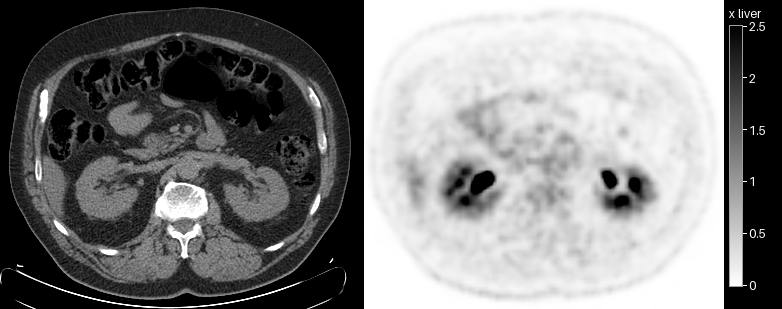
18F-FDG PET/CT, axial view; left: CT; right: PET, darker meaning more uptake.
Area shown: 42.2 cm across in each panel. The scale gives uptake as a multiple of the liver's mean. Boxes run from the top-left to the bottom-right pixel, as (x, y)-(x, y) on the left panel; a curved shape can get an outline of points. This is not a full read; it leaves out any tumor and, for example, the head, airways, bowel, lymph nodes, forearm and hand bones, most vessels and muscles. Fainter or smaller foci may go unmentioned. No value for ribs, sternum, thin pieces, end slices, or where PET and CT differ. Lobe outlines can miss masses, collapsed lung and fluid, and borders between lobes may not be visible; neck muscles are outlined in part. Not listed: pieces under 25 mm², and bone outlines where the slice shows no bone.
Abdominal level.
Outlined structures:
- Left kidney: (223, 166)-(288, 220); mean uptake 1.7 times the liver's
- Right kidney: (76, 156)-(138, 218); mean uptake 1.6 times the liver's
- Liver: (43, 155)-(66, 215); mean uptake on this slice 0.9 times the whole liver's mean
- Pancreas: (143, 133)-(179, 155); mean uptake 0.7 times the liver's
- Aorta: (177, 156)-(198, 178); mean uptake 0.9 times the liver's
- Inferior vena cava: (147, 160)-(162, 169)
- Left deep back muscles: (190, 236)-(255, 278); mean uptake 0.3 times the liver's
- Right deep back muscles: (108, 240)-(178, 279); mean uptake 0.3 times the liver's
- Left psoas: (208, 199)-(218, 222)
- Right psoas: (150, 213)-(157, 226)
- Vertebrae (parts of two levels): (161, 183)-(206, 217) and (193, 225)-(201, 235) and (167, 226)-(172, 233) and outline (192, 231) (195, 234) (188, 239) (186, 243) (187, 256) (183, 257) (181, 255) (182, 246) (180, 241) (171, 234) (172, 232) (177, 232) (184, 235); mean uptake 0.9 times the liver's
- Right ribs: (35, 160)-(41, 180) and (54, 220)-(66, 234) and (100, 250)-(116, 254)
- Left ribs: (312, 195)-(319, 212) and (269, 240)-(285, 249)
Increased uptake in or close to the left kidney lies at (238, 171)-(252, 188), (245, 195)-(265, 207) and (265, 177)-(277, 196); brightest of these: peak above 2.5 times the liver's mean, the top of the scale. On PET there is increased uptake at (83, 177)-(99, 195), (95, 171)-(130, 205) and (97, 168)-(105, 175), in or next to the right kidney (brightest of these: peak above 2.5 times the liver's mean, the top of the scale).